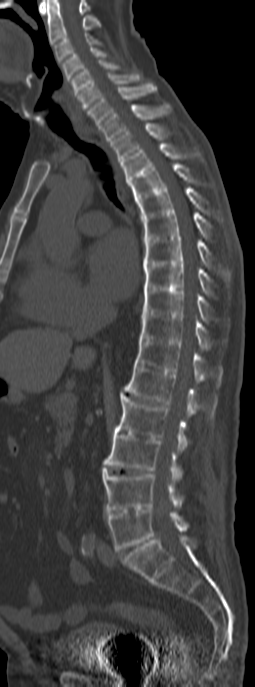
CT, side view through the middle of the spine, bone window.
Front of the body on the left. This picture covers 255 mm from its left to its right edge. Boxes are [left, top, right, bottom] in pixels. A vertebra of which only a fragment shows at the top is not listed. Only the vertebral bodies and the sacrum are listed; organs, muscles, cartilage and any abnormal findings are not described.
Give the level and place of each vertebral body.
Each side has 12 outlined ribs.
Numbering runs down from C1 and counts 12 vertebrae as thoracic, with or without ribs. That leaves four lumbar vertebrae above the sacrum. Such a spine can be numbered in other ways too.
Vertebral levels from the top down:
- C2: [47, 0, 66, 44] (only partly shown)
- C3: [56, 42, 71, 58]
- C4: [64, 55, 80, 75]
- C5: [72, 72, 91, 89]
- C6: [78, 85, 100, 104]
- C7: [90, 101, 109, 120]
- T1: [103, 117, 122, 136]
- T2: [112, 135, 136, 157]
- T3: [121, 153, 149, 178]
- T4: [131, 171, 161, 196]
- T5: [138, 191, 172, 212]
- T6: [143, 213, 178, 233]
- T7: [144, 234, 181, 260]
- T8: [144, 261, 183, 288]
- T9: [143, 291, 183, 314]
- T10: [142, 315, 181, 341]
- T11: [137, 342, 180, 372]
- T12: [128, 370, 176, 403]
- L1: [118, 398, 166, 434]
- L2: [106, 435, 158, 467]
- L3: [104, 474, 153, 509]
- L4: [108, 509, 150, 547]
- Sacrum and coccyx: [123, 537, 233, 677]